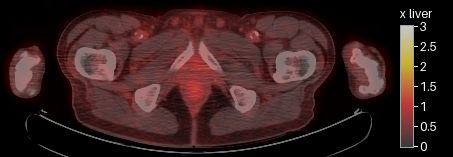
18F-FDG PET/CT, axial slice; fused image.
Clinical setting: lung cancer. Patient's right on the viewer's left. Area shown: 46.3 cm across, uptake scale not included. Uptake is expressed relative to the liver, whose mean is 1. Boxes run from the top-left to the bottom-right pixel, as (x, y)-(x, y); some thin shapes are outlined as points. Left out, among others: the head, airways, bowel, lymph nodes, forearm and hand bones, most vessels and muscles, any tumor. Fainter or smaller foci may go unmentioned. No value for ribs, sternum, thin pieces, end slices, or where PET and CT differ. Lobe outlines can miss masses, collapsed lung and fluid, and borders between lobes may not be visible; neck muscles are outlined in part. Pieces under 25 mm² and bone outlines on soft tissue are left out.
The slice passes through the pelvis.
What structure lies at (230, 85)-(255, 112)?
Left ischium, mean uptake 0.3 times the liver's.
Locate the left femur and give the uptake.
At (274, 50)-(316, 82); mean uptake 0.2 times the liver's.
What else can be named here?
Right pubic bone: outline (189, 43) (191, 43) (192, 46) (191, 55) (177, 69) (170, 71) (169, 69) (172, 64) (187, 48)
Right iliopsoas: (110, 39)-(127, 54)
Right ischium: (135, 84)-(159, 111); mean uptake 0.4 times the liver's
Right femur: (74, 47)-(115, 79); mean uptake 0.3 times the liver's
Right gluteus maximus: (86, 88)-(176, 133); mean uptake 0.3 times the liver's
Left pubic bone: (199, 41)-(221, 74)
Left gluteus maximus: (211, 89)-(303, 134); mean uptake 0.2 times the liver's
Left iliopsoas: (264, 41)-(281, 54)